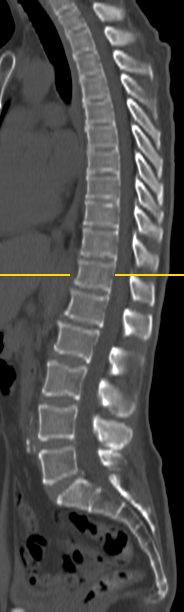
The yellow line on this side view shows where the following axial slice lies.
The line crosses the T12 vertebral body.
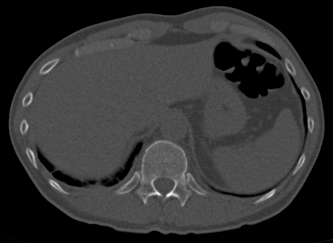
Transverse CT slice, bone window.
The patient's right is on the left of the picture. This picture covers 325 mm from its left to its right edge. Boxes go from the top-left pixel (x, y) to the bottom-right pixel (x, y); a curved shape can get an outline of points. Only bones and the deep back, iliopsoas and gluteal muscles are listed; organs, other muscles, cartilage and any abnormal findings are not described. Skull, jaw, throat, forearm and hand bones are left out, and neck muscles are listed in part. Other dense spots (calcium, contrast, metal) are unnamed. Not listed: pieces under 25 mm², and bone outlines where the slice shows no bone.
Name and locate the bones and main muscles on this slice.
Labeled structures:
T12 vertebra: (135, 141) to (191, 206)
Left 7th rib: (285, 59) to (294, 73)
Left 8th rib: (302, 87) to (308, 100) and (286, 68) to (293, 73)
Left 9th rib: (308, 117) to (313, 132)
Left 10th rib: (294, 153) to (304, 173)
Left 11th rib: (255, 188) to (276, 203)
Left 12th rib: (186, 174) to (207, 195)
Right 7th rib: (40, 59) to (59, 73)
Right 8th rib: (23, 91) to (31, 106)
Right 9th rib: (20, 119) to (27, 133)
Right 10th rib: (26, 148) to (36, 167)
Right 11th rib: (49, 179) to (67, 193)
Right 12th rib: (115, 172) to (139, 193)
Left deep back muscles: (166, 199) to (241, 223)
Right deep back muscles: (88, 196) to (157, 220)